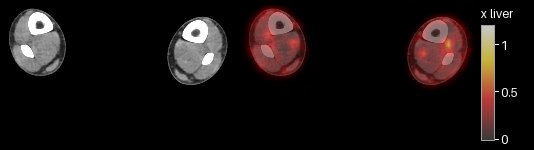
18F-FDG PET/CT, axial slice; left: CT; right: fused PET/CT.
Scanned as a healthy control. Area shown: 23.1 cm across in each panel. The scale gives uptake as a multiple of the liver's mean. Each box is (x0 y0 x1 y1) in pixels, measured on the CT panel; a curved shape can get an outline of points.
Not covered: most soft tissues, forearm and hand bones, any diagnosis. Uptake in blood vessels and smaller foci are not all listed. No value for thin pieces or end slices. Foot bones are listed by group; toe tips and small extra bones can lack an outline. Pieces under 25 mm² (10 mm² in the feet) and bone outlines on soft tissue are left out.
Lower legs.
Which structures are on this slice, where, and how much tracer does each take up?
Left fibula at (202 53 213 64). Right fibula at (21 45 33 57). The left tibia is at (182 20 207 42), about 0.1 x liver. Right tibia, (28 12 52 34), about 0.1 x liver.